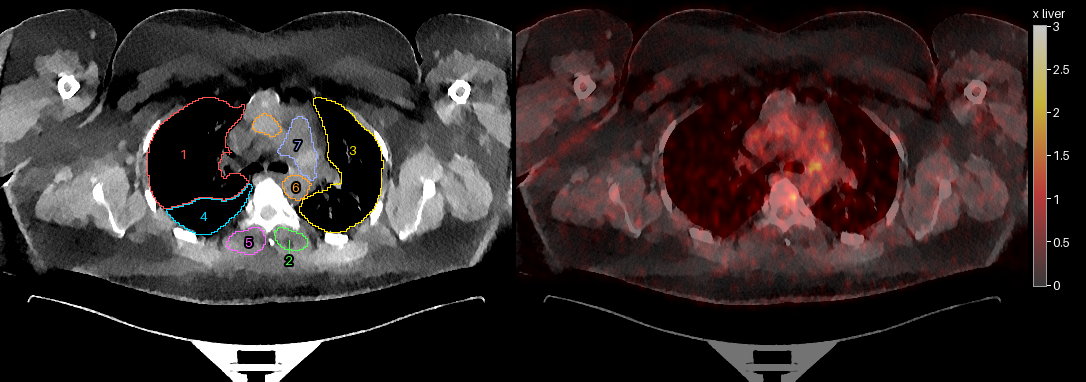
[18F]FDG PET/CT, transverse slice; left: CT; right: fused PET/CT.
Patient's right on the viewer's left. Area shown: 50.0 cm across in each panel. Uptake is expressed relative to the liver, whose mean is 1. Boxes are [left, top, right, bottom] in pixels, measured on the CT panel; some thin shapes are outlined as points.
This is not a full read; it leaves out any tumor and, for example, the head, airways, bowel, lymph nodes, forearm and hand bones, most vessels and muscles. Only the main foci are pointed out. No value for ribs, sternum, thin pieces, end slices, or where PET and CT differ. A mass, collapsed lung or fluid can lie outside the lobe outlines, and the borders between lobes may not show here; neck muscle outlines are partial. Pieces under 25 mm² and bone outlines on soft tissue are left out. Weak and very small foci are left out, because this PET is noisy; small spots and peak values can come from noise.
Chest.
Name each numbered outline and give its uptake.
1: right upper lobe, mean uptake 0.3 times the liver's
2: left deep back muscles, mean uptake 0.2 times the liver's
3: left upper lobe, mean uptake 0.3 times the liver's
4: right lower lobe, mean uptake 0.4 times the liver's
5: right deep back muscles, mean uptake 0.3 times the liver's
6: aorta, mean uptake 0.9 times the liver's
7: pulmonary artery, mean uptake 0.9 times the liver's
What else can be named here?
Left humerus: [450, 78, 470, 102]; mean uptake 0.4 times the liver's
Right humerus: [57, 74, 77, 97]; mean uptake 0.4 times the liver's
Left scapula: outline 427,181 435,184 435,194 424,206 417,229 406,238 402,238 402,232 410,229 418,218
Right scapula: outline 96,184 102,187 103,202 108,206 115,225 123,230 122,234 113,231 110,226 106,207 93,200 92,190
Vertebra: [249, 180, 292, 232]; mean uptake 0.9 times the liver's
Right ribs: [143, 121, 159, 153] and [146, 190, 156, 212] and [246, 201, 252, 214] and [174, 228, 200, 243]
Left ribs: [375, 131, 387, 160] and [371, 202, 380, 224] and [284, 202, 298, 222] and [324, 231, 347, 244]